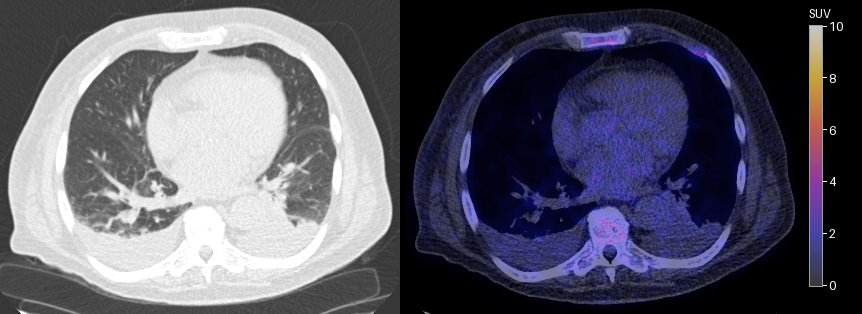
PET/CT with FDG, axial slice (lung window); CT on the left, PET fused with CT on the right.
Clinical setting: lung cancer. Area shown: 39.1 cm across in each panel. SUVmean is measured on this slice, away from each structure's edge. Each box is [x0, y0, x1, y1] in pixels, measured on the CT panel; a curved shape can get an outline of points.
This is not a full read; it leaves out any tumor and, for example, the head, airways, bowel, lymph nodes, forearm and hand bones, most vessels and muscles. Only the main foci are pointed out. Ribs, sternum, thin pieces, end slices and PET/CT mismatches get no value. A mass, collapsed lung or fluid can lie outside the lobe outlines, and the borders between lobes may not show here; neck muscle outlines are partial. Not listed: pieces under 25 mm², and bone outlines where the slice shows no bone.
Thoracic level.
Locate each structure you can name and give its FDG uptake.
Outlined structures:
Lower lobe of the left lung: [256, 129, 335, 224]; mean SUV 0.6
Lower lobe of the right lung: [64, 129, 191, 238]; mean SUV 0.5
Middle lobe of the right lung: [68, 50, 197, 166]; mean SUV 0.4
Upper lobe of the left lung: outline 253,43 278,47 309,78 315,78 328,106 329,129 302,132 276,154 284,137 287,106 278,78 258,60 224,57 210,52; mean SUV 0.5
Heart muscle: [219, 75, 285, 157]; mean SUV 1.1
Left atrium: [175, 138, 248, 192]; mean SUV 1.7
Right atrium: [147, 96, 180, 157]; mean SUV 1.3
Left ventricle: [219, 89, 271, 149]; mean SUV 1.5
Right ventricle: [182, 69, 251, 114]; mean SUV 1.0
Aorta: [230, 195, 264, 229] and [178, 112, 209, 143]; mean SUV 1.6
Left paraspinal muscles: [213, 267, 255, 285]; mean SUV 0.7
Right paraspinal muscles: [161, 269, 203, 286]; mean SUV 0.7
Sternum: [176, 29, 219, 47]
Vertebrae (parts of two levels): [172, 207, 241, 274] and [202, 267, 209, 280]; mean SUV 2.0
Right ribs: [79, 58, 107, 94] and [56, 133, 66, 172] and [59, 193, 74, 231] and outline 185,240 187,251 168,270 141,279 110,279 90,260 115,272 136,272 165,260
Left ribs: [304, 55, 326, 88] and [332, 116, 340, 142] and [333, 161, 340, 194] and outline 324,227 325,232 314,251 297,265 253,268 223,249 225,240 249,257 278,262 305,250